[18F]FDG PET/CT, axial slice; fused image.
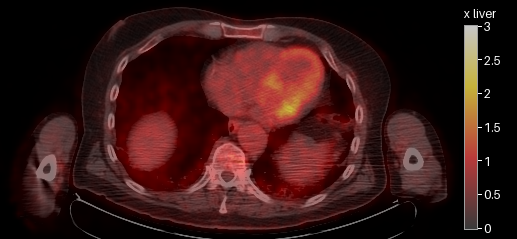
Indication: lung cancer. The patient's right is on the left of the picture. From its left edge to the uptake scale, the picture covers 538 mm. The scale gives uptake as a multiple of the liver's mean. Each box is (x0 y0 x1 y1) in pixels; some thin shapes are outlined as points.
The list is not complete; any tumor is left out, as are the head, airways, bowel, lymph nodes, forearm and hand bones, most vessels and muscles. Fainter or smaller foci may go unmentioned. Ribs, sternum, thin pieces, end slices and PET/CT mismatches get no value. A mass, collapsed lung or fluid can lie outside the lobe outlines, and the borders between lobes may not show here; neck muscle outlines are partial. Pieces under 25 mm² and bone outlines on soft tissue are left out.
Level of the lung bases and upper abdomen.
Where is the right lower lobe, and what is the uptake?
At (159 101 227 179) and (115 90 158 145) and outline 116,151 123,152 126,155 127,166 133,173 141,173 145,176 155,172 148,175 147,182 151,183 154,177 155,182 158,182 150,185 133,179; mean uptake 0.4 times the liver's.
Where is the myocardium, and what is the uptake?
Outline 299,49 307,50 319,59 323,69 322,86 316,98 299,116 286,123 275,124 268,116 290,111 313,88 317,76 315,63 305,55 294,56 282,66 274,83 260,101 255,98 254,91 279,59; mean uptake 1.3 times the liver's.
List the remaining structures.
Left atrium: (257 109 263 115)
Liver: (133 121 169 164)
Left ventricle: (261 56 316 115); mean uptake 1.1 times the liver's
Inferior vena cava: (216 104 240 115)
Aorta: (238 122 267 153); mean uptake 0.9 times the liver's
Right middle lobe: (120 36 232 108); mean uptake 0.3 times the liver's
Right deep back muscles: (181 190 220 209); mean uptake 0.4 times the liver's
Right humerus: (36 155 56 180); mean uptake 0.2 times the liver's
Right atrium: (206 64 251 112); mean uptake 0.8 times the liver's
Left humerus: (404 148 423 170); mean uptake 0.2 times the liver's
Vertebrae (parts of two levels): (207 143 248 193) and (220 199 225 212); mean uptake 1.0 times the liver's
Right ribs: (139 41 154 52) and (117 57 126 72) and (110 85 117 100) and (108 113 113 128) and (108 145 115 160) and (188 167 211 191) and (125 180 146 194)
Sternum: (221 24 264 37)
Right ventricle: (228 43 291 92); mean uptake 0.8 times the liver's
Left ribs: (324 52 336 70) and (347 76 354 91) and (356 106 362 123) and (352 137 359 152) and (343 165 353 178) and outline 248,169 250,181 260,192 270,199 268,202 256,196 245,184 243,176 and (304 194 326 206)
Left lower lobe: (254 155 280 189) and (269 127 291 150) and (320 166 343 188) and (344 133 352 141)
Spleen: (284 138 324 175)
Left upper lobe: (330 71 352 115)
Left deep back muscles: (228 192 270 215); mean uptake 0.4 times the liver's